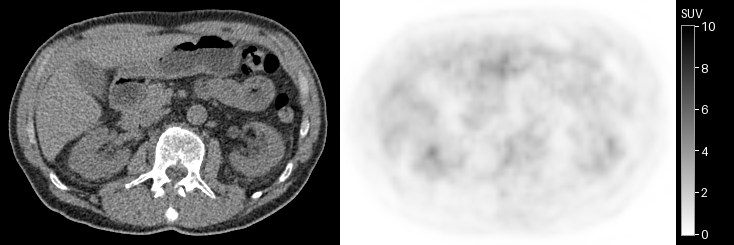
[18F]FDG PET/CT, transverse slice; left: CT; right: PET, darker meaning more uptake.
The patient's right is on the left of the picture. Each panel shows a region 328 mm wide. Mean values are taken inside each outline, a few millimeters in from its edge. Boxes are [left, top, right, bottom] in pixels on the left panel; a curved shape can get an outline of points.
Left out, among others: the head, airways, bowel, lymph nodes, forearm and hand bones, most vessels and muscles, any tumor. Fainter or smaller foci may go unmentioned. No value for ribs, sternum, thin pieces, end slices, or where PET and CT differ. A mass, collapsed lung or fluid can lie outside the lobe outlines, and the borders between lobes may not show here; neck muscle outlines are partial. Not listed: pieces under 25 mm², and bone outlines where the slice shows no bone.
Abdomen.
On this slice:
- Gallbladder: [73, 60, 103, 95]; mean SUV 1.3
- Left kidney: [230, 121, 285, 176]; mean SUV 2.1
- Right kidney: [69, 127, 129, 179]; mean SUV 2.3
- Liver: outline 130,33 191,37 143,62 101,68 86,59 76,60 72,66 75,79 100,106 100,115 94,125 67,140 54,159 47,159 36,131 36,109 50,76 66,60 70,49 82,41 93,38 115,40; mean SUV 1.9
- Pancreas: [135, 83, 169, 114]; mean SUV 1.8
- Stomach with its contents: [118, 35, 238, 79]; mean SUV 2.0; within 1 cm of its outline or inside it: SUV up to 4.2 here
- Aorta: [187, 104, 206, 123]; mean SUV 1.4
- IVC: [139, 110, 166, 126]
- Left paraspinal muscles: [179, 192, 238, 225]; mean SUV 0.8
- Right paraspinal muscles: [104, 186, 166, 223]; mean SUV 0.6
- Left psoas muscle: [204, 140, 218, 179]; mean SUV 0.8
- Right psoas muscle: [129, 146, 145, 172]; mean SUV 0.8
- Vertebrae (parts of two levels): [126, 127, 212, 194] and [156, 189, 162, 194] and [167, 209, 175, 219]; mean SUV 2.0
- Right rib: [50, 172, 66, 188]
- Left ribs: [301, 129, 308, 134] and [280, 163, 291, 180] and [253, 192, 260, 197]